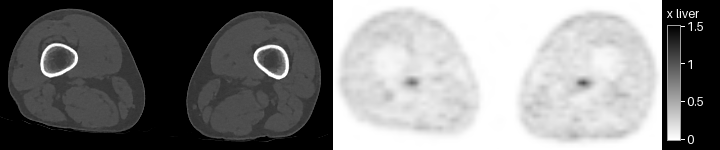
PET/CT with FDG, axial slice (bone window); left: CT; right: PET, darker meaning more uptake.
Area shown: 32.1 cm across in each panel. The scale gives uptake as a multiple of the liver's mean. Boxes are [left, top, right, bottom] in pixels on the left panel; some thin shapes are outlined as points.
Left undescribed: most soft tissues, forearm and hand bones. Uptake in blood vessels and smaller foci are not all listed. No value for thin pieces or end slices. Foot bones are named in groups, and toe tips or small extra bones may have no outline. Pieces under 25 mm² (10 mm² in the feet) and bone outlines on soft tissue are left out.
The slice passes through the thighs.
The left femur is at [254, 43, 289, 79], about 0.1 x liver. Right femur, [40, 42, 77, 76], about 0.1 x liver.